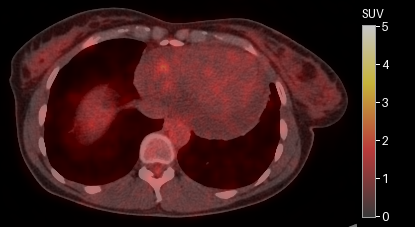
PET/CT with FDG, axial slice; fused image.
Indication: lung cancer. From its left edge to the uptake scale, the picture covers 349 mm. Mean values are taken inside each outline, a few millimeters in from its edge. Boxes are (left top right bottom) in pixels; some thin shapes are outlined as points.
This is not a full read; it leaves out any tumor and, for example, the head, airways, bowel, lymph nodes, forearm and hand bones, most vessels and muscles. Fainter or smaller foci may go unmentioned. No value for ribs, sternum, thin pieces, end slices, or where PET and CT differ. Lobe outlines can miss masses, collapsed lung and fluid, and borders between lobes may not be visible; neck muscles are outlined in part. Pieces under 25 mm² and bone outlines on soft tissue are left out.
The slice passes through the chest.
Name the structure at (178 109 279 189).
Lower lobe of the left lung, mean SUV 0.6.
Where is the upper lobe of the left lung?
At (264 85 279 113).
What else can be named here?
Right atrium: (138 71 165 96)
Right ventricle: (149 49 232 95); mean SUV 1.1
Left ribs: (246 45 255 55) and (276 83 285 104) and (280 120 286 139) and (275 145 282 161) and (255 169 268 185) and (215 191 234 198)
Middle lobe of the right lung: (69 39 145 81); mean SUV 0.4
Right ribs: (82 37 97 47) and (47 69 57 88) and (39 106 46 125) and (39 139 45 155) and (52 169 65 182) and (86 186 100 192)
Left ventricle: (213 62 255 119); mean SUV 1.1
Vertebrae (parts of two levels): (139 168 150 175) and (164 168 172 173) and (139 173 173 200)
Left paraspinal muscles: (161 182 212 207); mean SUV 0.6
IVC: (138 99 166 118); mean SUV 1.0
Right paraspinal muscles: (104 180 152 205); mean SUV 0.6
Heart muscle: outline 239,53 248,54 257,65 262,93 256,98 252,66 246,61 233,62 223,71 214,88 212,101 217,118 207,118 199,110 196,91 219,63; mean SUV 1.1
Aorta: (169 123 189 145); mean SUV 1.4
Lower lobe of the right lung: (44 65 162 184); mean SUV 0.5